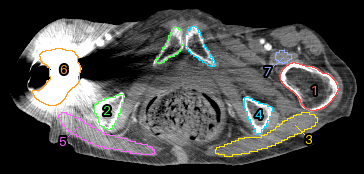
Transverse CT slice, soft-tissue window.
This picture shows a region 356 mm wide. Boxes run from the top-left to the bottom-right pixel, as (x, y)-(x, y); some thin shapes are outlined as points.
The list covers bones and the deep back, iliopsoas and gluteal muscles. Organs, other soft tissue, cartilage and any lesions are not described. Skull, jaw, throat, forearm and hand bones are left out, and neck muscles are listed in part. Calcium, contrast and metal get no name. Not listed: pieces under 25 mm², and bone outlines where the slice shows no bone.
The slice passes through the pelvis.
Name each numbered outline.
1: left femur
2: right pelvic bone
3: left gluteus maximus
4: left pelvic bone
5: right gluteus maximus
6: right femur
7: left iliopsoas muscle